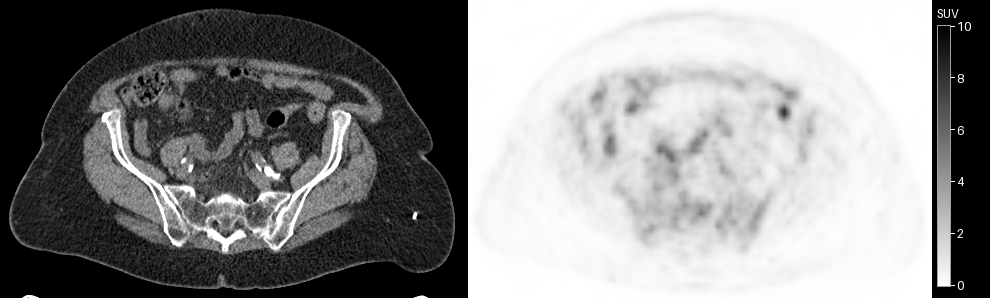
FDG PET/CT, axial slice; left: CT; right: PET, darker meaning more uptake.
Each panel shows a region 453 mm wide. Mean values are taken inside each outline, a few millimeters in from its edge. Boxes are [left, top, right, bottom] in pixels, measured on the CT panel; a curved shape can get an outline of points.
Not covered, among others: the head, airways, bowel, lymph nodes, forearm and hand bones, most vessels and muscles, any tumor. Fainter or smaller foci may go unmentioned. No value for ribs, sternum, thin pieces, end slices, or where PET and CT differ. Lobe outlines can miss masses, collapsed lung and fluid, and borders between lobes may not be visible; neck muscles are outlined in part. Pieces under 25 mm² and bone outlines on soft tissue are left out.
Pelvis.
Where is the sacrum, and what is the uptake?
At [167, 186, 289, 253]; SUVmean 2.8.
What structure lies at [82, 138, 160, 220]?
Right gluteus medius, SUVmean 0.8.
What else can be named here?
Right psoas: [161, 138, 187, 169]; SUVmean 1.3
Right iliac artery: [182, 157, 192, 169]
Left deep back muscles: [234, 240, 258, 251]
Right ilium: outline 111,109 119,110 119,134 130,162 164,189 166,186 167,199 175,206 183,223 186,239 181,245 171,242 165,232 164,218 148,184 122,165 114,154 110,130 102,120 102,115; SUVmean 2.3
Left iliac artery: [253, 153, 284, 180]
Left iliac vein: [250, 170, 272, 188]; SUVmean 2.1
Right iliacus: outline 124,135 133,156 163,170 164,180 161,182 148,176 131,162 125,151; SUVmean 1.3
Right iliac vein: [176, 166, 187, 177]
Left psoas: [271, 143, 298, 168]; SUVmean 1.2
Right gluteus minimus: [99, 127, 110, 154]
Right deep back muscles: [193, 233, 220, 249]; SUVmean 1.0
Right gluteus maximus: [113, 213, 164, 243]; SUVmean 0.5
Left gluteus medius: outline 353,133 361,135 372,150 373,168 366,191 357,199 331,206 317,216 297,222 311,192 347,165; SUVmean 0.8
Left gluteus maximus: [291, 212, 347, 245]; SUVmean 0.5
Left ilium: outline 334,110 343,110 350,115 341,138 340,160 327,176 310,187 296,215 292,234 281,246 271,248 265,238 276,228 276,218 282,207 290,202 296,190 327,165 333,154; SUVmean 2.6
Left iliacus: outline 330,120 333,148 329,160 309,179 294,186 291,178 321,148 325,127; SUVmean 0.9
There is increased uptake outside the named organs at [189, 145, 207, 162], [137, 136, 145, 154], [310, 105, 321, 119], [222, 138, 232, 152], [159, 102, 169, 112] and [126, 93, 132, 98] (highest among them: peak SUV 8.1 in this picture).